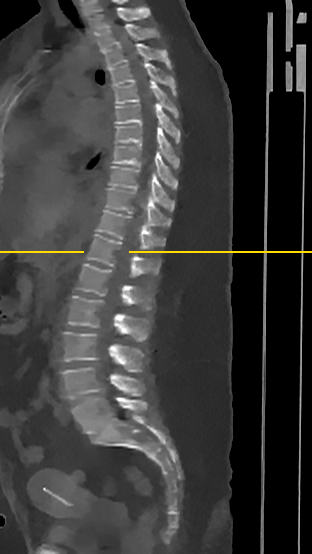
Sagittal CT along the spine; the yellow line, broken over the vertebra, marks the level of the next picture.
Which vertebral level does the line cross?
Level: T12.
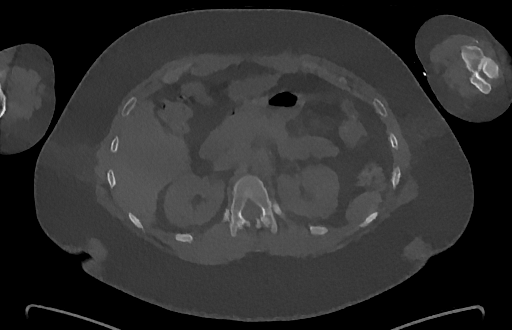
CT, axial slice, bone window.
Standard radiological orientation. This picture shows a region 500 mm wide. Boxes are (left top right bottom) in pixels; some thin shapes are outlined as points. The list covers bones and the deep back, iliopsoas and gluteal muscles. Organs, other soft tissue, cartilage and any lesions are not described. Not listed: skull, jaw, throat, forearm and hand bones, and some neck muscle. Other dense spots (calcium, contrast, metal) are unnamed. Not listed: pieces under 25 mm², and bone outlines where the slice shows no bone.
Labeled structures:
- T12 vertebra: (227 174 277 235)
- Left 7th rib: (374 99 387 116)
- Left 8th rib: (389 134 397 148)
- Left 9th rib: (392 166 399 187)
- Left 10th rib: (360 212 376 225)
- Left 11th rib: (309 226 327 233)
- Left 12th rib: (274 205 281 214)
- Right 7th rib: (121 97 136 114)
- Right 8th rib: (111 137 117 151)
- Right 9th rib: (107 169 114 187)
- Right 10th rib: (129 212 143 230)
- Right 11th rib: (175 234 192 242)
- Right 12th rib: (223 211 229 219)
- Left humerus: (462 44 492 92)
- Right humerus: (0 79 3 115)
- Left deep back muscles: (261 226 325 255)
- Right deep back muscles: (183 229 250 261)